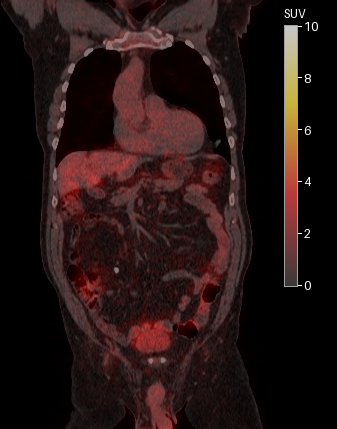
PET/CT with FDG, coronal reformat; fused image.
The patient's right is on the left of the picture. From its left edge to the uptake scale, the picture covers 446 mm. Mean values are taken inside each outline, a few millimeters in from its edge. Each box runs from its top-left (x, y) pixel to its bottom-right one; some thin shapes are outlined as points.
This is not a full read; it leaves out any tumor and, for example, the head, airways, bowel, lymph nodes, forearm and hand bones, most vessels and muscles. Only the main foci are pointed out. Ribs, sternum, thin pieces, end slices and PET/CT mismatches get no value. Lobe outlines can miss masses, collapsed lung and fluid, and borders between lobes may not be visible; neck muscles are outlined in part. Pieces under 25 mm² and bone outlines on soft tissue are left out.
The plane lies in the middle of the trunk.
Outlined structures:
Bladder: (137, 330) to (168, 351); SUV up to 3.5 here
Liver: (57, 152) to (150, 198); mean SUV 2.1
Lower lobe of the left lung: (214, 144) to (229, 162)
Lower lobe of the right lung: outline (81, 142) (99, 142) (104, 145) (103, 147) (93, 147) (92, 149) (73, 149) (69, 153) (63, 154) (56, 164) (57, 152) (67, 150) (70, 146)
Middle lobe of the right lung: (56, 96) to (111, 151); mean SUV 0.3, well below the liver
Upper lobe of the left lung: (151, 41) to (227, 145); mean SUV 0.3, well below the liver
Upper lobe of the right lung: (67, 49) to (119, 102); mean SUV 0.3, well below the liver
Pancreas: outline (139, 182) (142, 182) (142, 184) (135, 194) (128, 197) (127, 201) (119, 205) (112, 203) (112, 197) (124, 193) and (154, 180) to (182, 192); mean SUV 1.1, below the liver
Stomach with its contents: (161, 157) to (193, 179); mean SUV 1.2, below the liver
Heart muscle: (161, 109) to (205, 154); mean SUV 1.3, below the liver
Right atrium: (112, 114) to (139, 151); mean SUV 1.2, below the liver
Left ventricle: (172, 114) to (200, 149); mean SUV 1.2, below the liver
Right ventricle: (137, 105) to (172, 154); mean SUV 1.5, below the liver
Aorta: (115, 60) to (144, 125); mean SUV 1.5, below the liver
Right femoral artery: (103, 354) to (108, 364)
Portal or splenic vein: (153, 187) to (160, 192) and (129, 195) to (136, 199) and (108, 172) to (111, 175)
Pulmonary artery: (143, 94) to (163, 108); mean SUV 1.2, below the liver
Left pubic bone near the pubic tubercle: (161, 358) to (165, 362)
Right pubic bone near the pubic tubercle: (147, 358) to (151, 362)
Left clavicle: (156, 30) to (160, 35)
Sternum: (119, 32) to (158, 50)
Right ribs: (104, 41) to (110, 50) and (84, 49) to (91, 55) and (69, 64) to (73, 74) and (62, 81) to (67, 91) and (60, 101) to (64, 110) and (57, 118) to (62, 128) and (53, 139) to (57, 149) and (53, 170) to (55, 179) and (52, 197) to (56, 205)
Left ribs: (170, 36) to (172, 40) and (186, 41) to (192, 48) and (203, 56) to (209, 65) and (213, 75) to (218, 83) and (220, 96) to (223, 106) and (225, 118) to (229, 126) and (228, 137) to (233, 147) and (231, 169) to (233, 179) and (229, 195) to (233, 203)